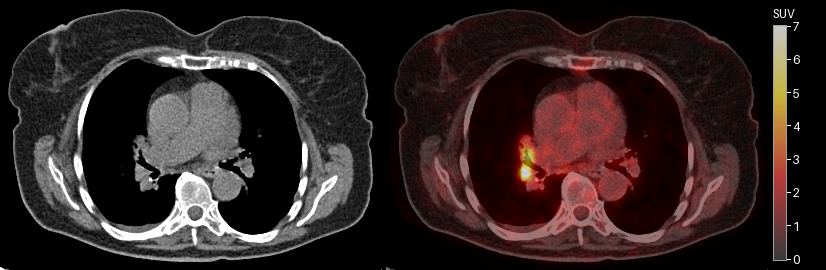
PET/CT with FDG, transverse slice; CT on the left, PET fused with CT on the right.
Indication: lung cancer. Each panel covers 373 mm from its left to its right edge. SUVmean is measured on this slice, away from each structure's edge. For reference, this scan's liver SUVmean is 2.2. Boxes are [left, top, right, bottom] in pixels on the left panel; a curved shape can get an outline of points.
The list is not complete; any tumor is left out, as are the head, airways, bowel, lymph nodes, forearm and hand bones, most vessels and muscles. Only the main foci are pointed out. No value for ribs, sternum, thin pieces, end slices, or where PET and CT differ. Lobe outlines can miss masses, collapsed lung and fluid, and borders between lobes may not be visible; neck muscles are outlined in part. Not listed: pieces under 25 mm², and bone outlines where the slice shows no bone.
Thoracic level.
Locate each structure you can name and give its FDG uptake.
The left lower lobe is at [218, 172, 297, 233], SUVmean 0.5, well below the liver. Right lower lobe [83, 130, 176, 224]: SUVmean 0.6, well below the liver. Left upper lobe [204, 69, 300, 179]: SUVmean 0.4, well below the liver. The right upper lobe is at [84, 60, 179, 146], SUVmean 0.4, well below the liver. Aorta, [149, 94, 187, 131] and [212, 172, 240, 200], SUVmean 1.4, below the liver. Pulmonary artery [157, 84, 227, 163] and [246, 166, 253, 174]: SUVmean 1.5, below the liver. The left deep back muscles are at [198, 229, 225, 245], SUVmean 0.6. Right deep back muscles [161, 227, 190, 243]: SUVmean 0.8. Left scapula: [298, 176, 336, 224]. Right scapula: [49, 160, 77, 207]. Sternum: [179, 55, 213, 69]. Vertebrae (parts of two levels), [168, 172, 222, 234] and [192, 229, 196, 240], SUVmean 1.5. Right ribs: [78, 92, 90, 137] and [75, 157, 82, 179] and [81, 189, 93, 213] and outline 176,203 179,206 178,214 159,236 118,239 103,225 131,234 148,232 170,216. Left ribs: [261, 70, 277, 85] and [303, 144, 307, 169] and [298, 178, 305, 196] and [288, 201, 299, 220] and outline 216,203 219,215 234,231 246,235 274,231 276,233 262,242 240,239 224,231 213,217 211,209.
There is a focus of increased uptake in the chest, right of the midline, next to the right lower lobe (peak above SUV 7, the top of the scale), at [132, 144, 149, 181].